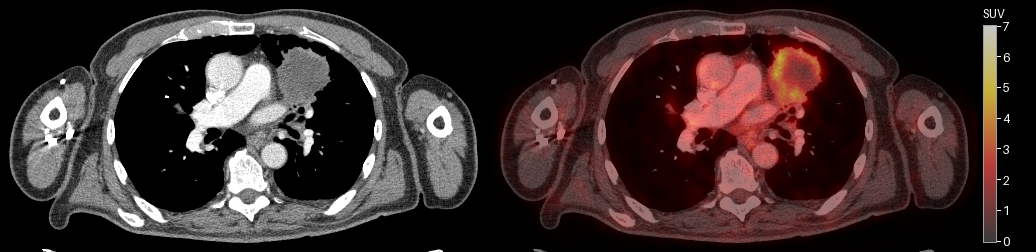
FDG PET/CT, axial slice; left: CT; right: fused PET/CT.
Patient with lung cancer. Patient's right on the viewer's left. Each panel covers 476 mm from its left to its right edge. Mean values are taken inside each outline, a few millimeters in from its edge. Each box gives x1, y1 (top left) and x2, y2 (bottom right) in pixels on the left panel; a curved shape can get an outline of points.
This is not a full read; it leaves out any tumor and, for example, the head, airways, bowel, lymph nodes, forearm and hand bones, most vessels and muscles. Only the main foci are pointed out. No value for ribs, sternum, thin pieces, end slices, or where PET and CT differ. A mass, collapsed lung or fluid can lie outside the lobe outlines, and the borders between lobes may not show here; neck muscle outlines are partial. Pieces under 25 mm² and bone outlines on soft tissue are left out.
The slice passes through the chest.
Lower lobe of the left lung x1=275 y1=120 x2=374 y2=199: mean SUV 0.5. Lower lobe of the right lung x1=116 y1=130 x2=244 y2=212: mean SUV 0.5. Middle lobe of the right lung at x1=153 y1=114 x2=192 y2=133. Upper lobe of the left lung outline 262,34 290,34 307,42 323,44 328,50 340,54 360,74 371,97 374,119 321,119 310,127 305,126 313,116 313,107 320,102 319,90 333,79 333,61 325,49 296,45 283,52 276,66 262,49: mean SUV 0.5. The upper lobe of the right lung is at x1=114 y1=36 x2=258 y2=139, mean SUV 0.5. The aorta is at x1=207 y1=53 x2=241 y2=87 and x1=261 y1=142 x2=286 y2=167, mean SUV 2.0. The pulmonary artery is at x1=199 y1=64 x2=269 y2=127, mean SUV 2.0. The left paraspinal muscles are at x1=256 y1=207 x2=300 y2=227, mean SUV 0.8. Right paraspinal muscles x1=204 y1=210 x2=246 y2=229: mean SUV 0.8. Left humerus, x1=427 y1=105 x2=451 y2=137, mean SUV 0.7. The right humerus is at x1=41 y1=97 x2=66 y2=130, mean SUV 0.7. Right scapula at x1=118 y1=209 x2=142 y2=225. Sternum: x1=227 y1=22 x2=254 y2=34. The vertebra is at x1=228 y1=151 x2=266 y2=192 and outline 264,197 269,203 258,209 252,216 252,220 240,210 228,206 230,201 250,205 261,201, mean SUV 1.2. Right ribs: x1=162 y1=30 x2=186 y2=43 and x1=119 y1=60 x2=138 y2=92 and x1=108 y1=120 x2=113 y2=143 and x1=114 y1=160 x2=126 y2=183 and x1=136 y1=197 x2=166 y2=221 and x1=215 y1=201 x2=223 y2=206. The left ribs are at x1=301 y1=27 x2=338 y2=49 and x1=362 y1=73 x2=375 y2=96 and x1=375 y1=120 x2=380 y2=139 and x1=364 y1=154 x2=374 y2=176 and x1=325 y1=191 x2=354 y2=213.
There is a focus of increased uptake in the chest, left of the midline, next to the upper lobe of the left lung (SUV up to 4.8 here), at x1=281 y1=50 x2=297 y2=95. A focus of increased uptake lies in the chest, left of the midline, at x1=297 y1=87 x2=311 y2=99; SUV up to 4.1 here.